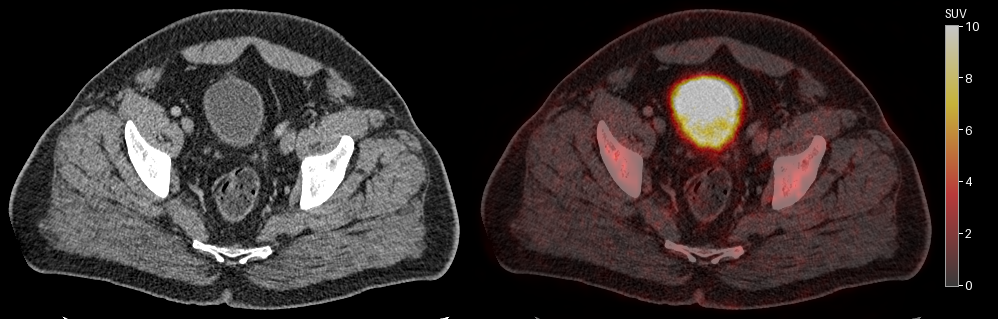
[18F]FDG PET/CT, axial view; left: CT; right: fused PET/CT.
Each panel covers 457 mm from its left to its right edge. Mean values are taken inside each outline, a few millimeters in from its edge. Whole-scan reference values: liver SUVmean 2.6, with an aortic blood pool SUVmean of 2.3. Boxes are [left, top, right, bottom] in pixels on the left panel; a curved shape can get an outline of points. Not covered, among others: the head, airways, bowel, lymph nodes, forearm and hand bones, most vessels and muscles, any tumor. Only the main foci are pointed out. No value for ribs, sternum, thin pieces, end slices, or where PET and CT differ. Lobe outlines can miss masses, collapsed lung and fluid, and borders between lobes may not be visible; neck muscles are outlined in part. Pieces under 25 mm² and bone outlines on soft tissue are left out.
The slice passes through the pelvis.
Urinary bladder, [204, 79, 262, 145], peak over SUV 10, where the scale ends. Left external iliac artery at [275, 122, 288, 134]. Right external iliac artery: [171, 106, 180, 116]. The left external iliac vein is at [280, 129, 294, 153], SUVmean about 1.3, below the liver. Right external iliac vein: [181, 117, 193, 131]. Left gluteus maximus [254, 212, 422, 287]: SUVmean about 0.5. Right gluteus maximus [47, 185, 199, 281]: SUVmean about 0.5. Left gluteus medius, [324, 145, 420, 227], SUVmean about 0.6. The right gluteus medius is at [57, 123, 119, 197], SUVmean about 0.6. Left gluteus minimus outline 366,140 379,143 373,164 344,201 334,204 338,191 357,162 361,143: SUVmean about 0.5. Right gluteus minimus, outline 104,115 117,123 123,156 145,186 145,191 127,184 112,164 101,136, SUVmean about 0.7. Left iliopsoas, [297, 109, 368, 151], SUVmean about 0.8. Right iliopsoas [121, 95, 180, 153]: SUVmean about 0.8. The left ilium is at [300, 135, 353, 210], SUVmean about 1.9. Right ilium [124, 120, 170, 197]: SUVmean about 1.9. Sacrum: outline 195,240 215,248 254,249 268,246 271,251 265,258 254,254 245,262 240,262 239,256 227,254 223,254 222,261 218,261 211,251 195,248.